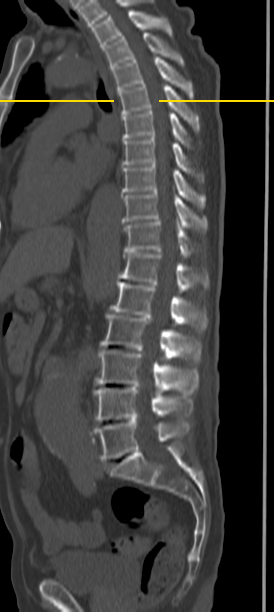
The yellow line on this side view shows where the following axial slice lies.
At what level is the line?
The slice is at T6.
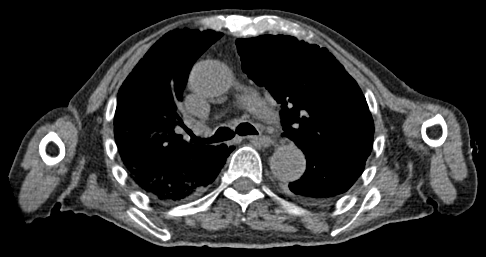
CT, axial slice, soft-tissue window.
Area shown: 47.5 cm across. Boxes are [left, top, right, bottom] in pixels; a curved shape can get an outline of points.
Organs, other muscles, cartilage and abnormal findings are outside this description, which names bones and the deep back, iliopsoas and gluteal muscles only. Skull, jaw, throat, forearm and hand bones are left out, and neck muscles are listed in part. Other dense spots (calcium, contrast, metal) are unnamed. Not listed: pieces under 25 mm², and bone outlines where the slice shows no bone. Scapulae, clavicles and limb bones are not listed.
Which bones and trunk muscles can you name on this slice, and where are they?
Structures:
- T6 vertebra: [225, 146, 261, 182] and [223, 189, 262, 210]
- Left 2nd rib: [288, 29, 309, 37]
- Left 3rd rib: [365, 92, 376, 113]
- Left 4th rib: [374, 137, 383, 156]
- Left 5th rib: [362, 168, 375, 185]
- Left 6th rib: [333, 197, 355, 214]
- Left 7th rib: [289, 207, 300, 212] and [264, 188, 273, 195]
- Right 3rd rib: [106, 100, 115, 121]
- Right 4th rib: [106, 140, 116, 159]
- Right 5th rib: [114, 166, 125, 184]
- Right 6th rib: [131, 192, 150, 210]
- Right 7th rib: outline 223,181 225,186 203,209 191,213 170,213 174,208 189,205 210,194
- Sternum: [221, 16, 257, 34]
- Left deep back muscles: [248, 202, 284, 225]
- Right deep back muscles: [202, 200, 238, 222]